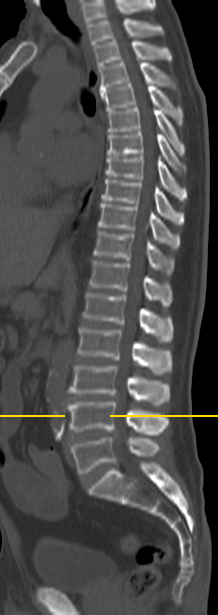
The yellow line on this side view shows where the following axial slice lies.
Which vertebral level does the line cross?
The slice is at L4.
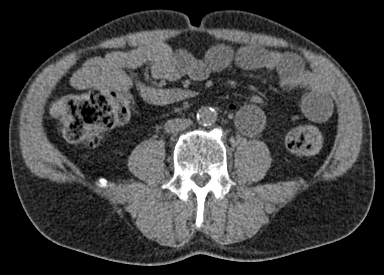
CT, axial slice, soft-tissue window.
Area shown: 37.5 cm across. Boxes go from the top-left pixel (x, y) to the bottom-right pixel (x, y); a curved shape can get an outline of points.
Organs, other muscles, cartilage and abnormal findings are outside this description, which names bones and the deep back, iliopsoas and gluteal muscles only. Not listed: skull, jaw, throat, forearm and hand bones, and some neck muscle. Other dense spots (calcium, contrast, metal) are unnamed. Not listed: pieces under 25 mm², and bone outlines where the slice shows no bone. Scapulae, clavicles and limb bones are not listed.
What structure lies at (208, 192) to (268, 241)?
Left paraspinal muscles.
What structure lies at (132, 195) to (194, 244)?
Right paraspinal muscles.
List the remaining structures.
Right pelvic bone: (97, 178) to (107, 187)
L4: (163, 129) to (234, 225)
Right psoas muscle: (131, 138) to (167, 180)
Left psoas muscle: (234, 137) to (268, 180)